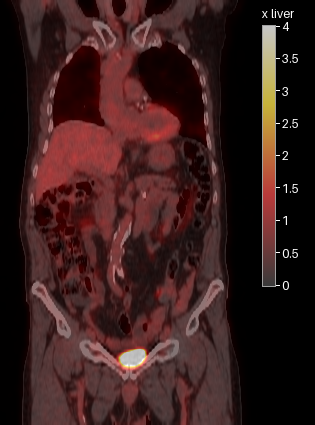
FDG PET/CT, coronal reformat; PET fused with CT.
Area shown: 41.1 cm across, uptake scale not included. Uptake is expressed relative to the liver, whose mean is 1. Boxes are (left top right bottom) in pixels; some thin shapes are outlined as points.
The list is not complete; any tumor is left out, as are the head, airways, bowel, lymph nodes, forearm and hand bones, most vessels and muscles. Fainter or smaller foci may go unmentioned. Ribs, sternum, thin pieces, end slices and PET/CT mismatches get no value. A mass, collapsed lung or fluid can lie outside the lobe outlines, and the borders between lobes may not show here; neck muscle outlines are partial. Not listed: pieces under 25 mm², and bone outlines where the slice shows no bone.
The plane lies in the middle of the trunk.
Urinary bladder (119 347 145 365): peak over 4 x liver, where the scale ends. Gallbladder: (69 178 84 180). Liver (35 122 121 202): here 1.0 times the whole liver's mean. Left lower lobe: (198 137 205 143). Right middle lobe (54 94 103 124): mean uptake 0.5 times the liver's. The left upper lobe is at (139 44 204 136), mean uptake 0.2 times the liver's. Right upper lobe, (55 47 99 99), mean uptake 0.4 times the liver's. Pancreas, (94 187 114 221) and (135 175 175 190), mean uptake 0.6 times the liver's. Stomach, (146 144 174 171), mean uptake 0.7 times the liver's. Left thyroid lobe: (121 0 132 21). Right thyroid lobe at (105 0 115 21). The myocardium is at outline 149,106 164,106 169,112 173,112 173,115 178,119 177,133 171,137 171,140 163,140 162,143 148,143 147,140 141,140 141,137 136,133 135,128 145,134 146,137 164,137 165,134 172,130 171,119 164,115 163,111 145,111. The right atrium is at (100 103 132 136), mean uptake 0.8 times the liver's. Left ventricle, (133 112 171 136), mean uptake 0.9 times the liver's. The aorta is at (102 56 131 118) and (111 212 131 261), mean uptake 0.8 times the liver's. The left common iliac artery is at (116 262 123 277). Left external iliac or femoral artery: (164 328 168 333). The right iliac artery is at (107 262 122 296). Right external iliac or femoral artery at (86 328 90 333). Left external iliac or femoral vein at (160 331 165 343). The right external iliac or femoral vein is at (89 331 94 343). The inferior vena cava is at (113 134 124 143). The portal and splenic vein is at outline 81,169 96,169 97,172 102,172 103,175 107,175 107,177 110,178 113,186 105,186 104,181 101,180 100,177 94,177 93,174 87,174 86,171 81,171. Pulmonary artery, (124 78 140 99), mean uptake 0.8 times the liver's. The left gluteus minimus is at (210 300 217 315). The right gluteus minimus is at (37 300 48 330). The left iliopsoas is at outline 201,297 203,299 192,312 185,328 186,336 189,337 190,341 189,352 202,353 203,356 203,371 198,380 192,380 189,374 186,353 177,337 171,333 171,328 176,319 185,316 186,312 189,312, mean uptake 0.3 times the liver's. Right iliopsoas outline 58,306 64,312 67,312 71,319 77,322 82,331 85,331 85,336 75,346 70,340 69,325 61,315 and (55 359 73 380): mean uptake 0.4 times the liver's. Left acetabulum and pubic bone, outline 166,341 178,341 175,355 172,358 164,358 163,361 155,358 154,361 150,362 150,365 147,365 132,380 130,366 136,366 137,362 148,356 159,344 165,344, mean uptake 0.6 times the liver's. Left ilium, outline 217,278 221,281 222,290 218,290 208,305 198,312 196,330 193,333 186,333 186,328 193,312 204,302 210,284 212,281 216,281, mean uptake 0.4 times the liver's. The right acetabulum and pubic bone are at outline 81,341 90,341 94,347 99,344 113,359 120,362 121,366 127,366 125,380 118,371 108,365 107,361 94,361 93,358 87,358 86,355 83,355 80,346, mean uptake 0.7 times the liver's. Right ilium outline 36,281 43,284 47,296 57,311 60,312 69,328 69,336 59,333 53,312 50,311 39,296 32,293 31,287: mean uptake 0.5 times the liver's. Left clavicle, (132 19 150 46), mean uptake 0.5 times the liver's. Right clavicle, (93 22 115 49), mean uptake 0.5 times the liver's. The right ribs are at (83 37 96 46) and (66 53 71 61) and (54 72 58 80) and (51 91 54 96) and (48 103 51 115) and (49 122 52 130) and (43 141 47 152) and (33 166 36 177) and (31 194 33 205). Left ribs at (152 34 160 46) and (179 47 184 52) and (192 59 197 68) and (200 75 205 83) and (202 94 206 102) and (204 112 207 124) and (206 134 210 149) and (212 162 215 174) and (213 191 216 202).